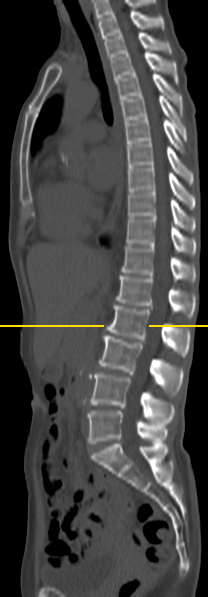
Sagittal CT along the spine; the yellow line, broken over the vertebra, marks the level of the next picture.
The line runs through the body of L2.
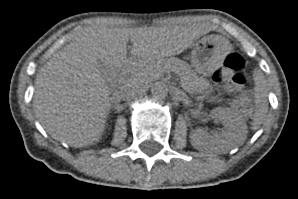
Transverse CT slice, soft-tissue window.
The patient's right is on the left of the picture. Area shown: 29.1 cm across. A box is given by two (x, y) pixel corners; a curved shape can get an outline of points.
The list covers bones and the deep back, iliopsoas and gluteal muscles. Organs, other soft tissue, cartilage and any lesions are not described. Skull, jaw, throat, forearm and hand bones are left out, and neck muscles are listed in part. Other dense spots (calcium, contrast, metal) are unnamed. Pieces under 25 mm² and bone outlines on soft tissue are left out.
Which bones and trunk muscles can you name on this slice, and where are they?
[{"structure": "L2 vertebra", "location": "outline (136, 101) (167, 106) (171, 120) (167, 146) (191, 159) (155, 159) (148, 169) (143, 157) (112, 156) (127, 149) (135, 140) (132, 129) (135, 109) (132, 104)"}, {"structure": "left 9th rib", "location": "(261, 60)-(268, 71)"}, {"structure": "left 10th rib", "location": "(269, 93)-(277, 106)"}, {"structure": "left 11th rib", "location": "(252, 129)-(261, 142)"}, {"structure": "right 9th rib", "location": "(27, 63)-(34, 74)"}, {"structure": "right 10th rib", "location": "(25, 86)-(32, 102)"}, {"structure": "right 11th rib", "location": "(36, 121)-(46, 135)"}, {"structure": "left deep back muscles", "location": "(153, 160)-(220, 185)"}, {"structure": "right deep back muscles", "location": "(78, 157)-(144, 183)"}, {"structure": "left psoas", "location": "(175, 116)-(184, 146)"}, {"structure": "right psoas", "location": "(115, 118)-(126, 143)"}]